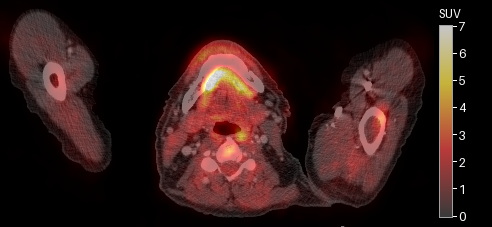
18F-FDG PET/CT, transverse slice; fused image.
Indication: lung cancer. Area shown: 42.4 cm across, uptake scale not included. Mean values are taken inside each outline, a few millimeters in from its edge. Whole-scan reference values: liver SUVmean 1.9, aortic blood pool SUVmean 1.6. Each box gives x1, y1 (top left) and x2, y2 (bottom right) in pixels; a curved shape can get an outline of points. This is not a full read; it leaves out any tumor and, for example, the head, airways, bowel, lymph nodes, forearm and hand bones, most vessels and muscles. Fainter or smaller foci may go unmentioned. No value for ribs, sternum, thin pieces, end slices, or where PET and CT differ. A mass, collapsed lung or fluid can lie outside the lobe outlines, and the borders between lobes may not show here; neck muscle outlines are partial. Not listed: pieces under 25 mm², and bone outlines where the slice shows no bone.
Level of the middle cervical spine.
[{"structure": "left humerus", "location": "x1=359 y1=106 x2=384 y2=155", "uptake": "SUVmean 1.6"}, {"structure": "right humerus", "location": "x1=43 y1=60 x2=65 y2=100", "uptake": "SUVmean 1.5"}, {"structure": "cervical vertebrae (parts of two levels)", "location": "x1=218 y1=139 x2=240 y2=159 and x1=202 y1=159 x2=215 y2=165 and x1=227 y1=159 x2=253 y2=179 and x1=202 y1=165 x2=215 y2=170"}]
Focal uptake at the level of the middle of the neck, over 4 cm in front of the spine, near the midline, at x1=199 y1=65 x2=254 y2=109: peak above SUV 7, the top of the scale. A focus of increased uptake lies at the level of the middle of the neck, left of the midline, next to the spine, at x1=234 y1=119 x2=250 y2=142; peak SUV 4.9 in this picture. There is a focus of increased uptake at the level of the middle of the neck, over 4 cm in front of the spine (peak SUV 3.7 in this picture), at x1=191 y1=45 x2=240 y2=66. Focal uptake at the level of the middle of the neck, near the midline, in front of the spine, at x1=209 y1=112 x2=230 y2=121: peak SUV 3.4 in this picture. A focus of increased uptake lies at the level of the middle of the neck, right of the midline, next to the spine, at x1=212 y1=133 x2=224 y2=144; peak SUV 3.0 in this picture. There is a focus of increased uptake at the level of the middle of the neck, over 4 cm in front of the spine (peak SUV 2.8 in this picture), at x1=244 y1=54 x2=250 y2=61.